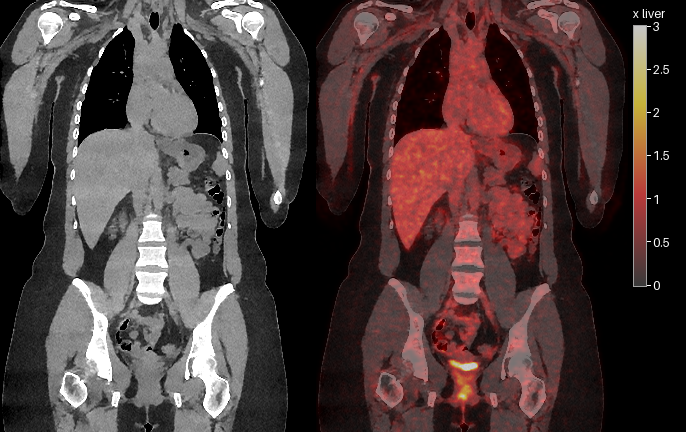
PET/CT with FDG, coronal slice; left: CT; right: fused PET/CT.
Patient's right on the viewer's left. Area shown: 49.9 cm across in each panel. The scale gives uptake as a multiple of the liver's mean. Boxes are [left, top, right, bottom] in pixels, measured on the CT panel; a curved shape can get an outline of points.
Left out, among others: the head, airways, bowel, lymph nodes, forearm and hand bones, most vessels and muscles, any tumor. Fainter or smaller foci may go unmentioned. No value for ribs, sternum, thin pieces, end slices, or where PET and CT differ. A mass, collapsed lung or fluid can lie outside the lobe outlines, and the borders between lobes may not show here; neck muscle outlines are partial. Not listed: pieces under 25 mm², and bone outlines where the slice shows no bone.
The plane lies in the middle of the trunk.
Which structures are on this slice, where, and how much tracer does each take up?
| Structure | Location | Uptake |
|---|---|---|
| liver | [75, 127, 171, 247] | here 1.0 times the whole liver's mean |
| lower lobe of the left lung | [196, 124, 221, 140] | - |
| lower lobe of the right lung | [77, 115, 125, 144] | about 0.2 x liver |
| middle lobe of the right lung | [81, 81, 131, 119] | about 0.2 x liver |
| upper lobe of the left lung | [168, 24, 221, 125] | about 0.2 x liver |
| upper lobe of the right lung | [89, 27, 134, 84] | about 0.2 x liver |
| pancreas | [168, 167, 188, 185] | about 0.6 x liver |
| spleen | [212, 152, 224, 174] | about 0.7 x liver |
| stomach with its contents | [164, 139, 205, 170] | about 0.7 x liver |
| heart muscle | outline 171,91 178,91 187,95 195,106 196,126 185,135 165,134 155,128 153,123 153,115 156,112 157,120 166,129 182,131 190,126 192,114 188,102 181,96 171,94 | about 0.8 x liver |
| left atrium | [155, 101, 160, 109] | - |
| right atrium | [127, 86, 150, 123] | about 0.8 x liver |
| left ventricle | [157, 94, 191, 130] | about 0.9 x liver |
| aorta | [144, 40, 165, 64] and [152, 172, 163, 214] and [147, 77, 162, 93] | about 0.8 x liver |
| left iliac vein | [164, 291, 176, 317] | - |
| IVC | [131, 167, 146, 216] and [131, 122, 146, 135] | about 0.8 x liver |
| pulmonary artery | [155, 56, 172, 78] | about 0.8 x liver |
| right gluteus maximus | [58, 412, 70, 431] and [49, 353, 53, 367] | - |
| left gluteus medius | [216, 293, 245, 376] | about 0.2 x liver |
| right gluteus medius | [49, 286, 86, 376] | about 0.2 x liver |
| left gluteus minimus | [211, 320, 227, 375] | about 0.2 x liver |
| right gluteus minimus | outline 88,320 91,320 92,323 92,334 81,364 74,370 69,370 73,366 80,350 | about 0.2 x liver |
| left iliopsoas muscle | [166, 226, 213, 326] | about 0.2 x liver |
| right iliopsoas muscle | [87, 222, 137, 314] | about 0.2 x liver |
| left iliac bone and acetabulum | outline 225,283 231,283 233,290 221,302 211,321 210,342 214,354 211,357 197,357 189,368 189,375 186,379 184,376 185,365 192,346 194,328 208,315 218,292 | about 0.5 x liver |
| left ischiopubic ramus and ischium | [171, 392, 181, 406] | - |
| right iliac bone and acetabulum | outline 75,277 84,283 89,291 92,304 106,318 104,342 106,343 108,360 111,363 111,380 108,380 106,376 100,376 97,362 86,355 88,343 93,334 93,315 84,297 77,287 72,284 72,280 | about 0.4 x liver |
| right ischiopubic ramus and ischium | [112, 391, 120, 405] | - |
| sacrum | [138, 295, 160, 302] | - |
| left clavicle | [211, 0, 244, 8] | about 0.3 x liver |
| right clavicle | [75, 4, 95, 10] and [61, 0, 67, 4] | - |
| left femur | [192, 355, 228, 417] | about 0.3 x liver |
| right femur | [60, 356, 101, 407] | about 0.3 x liver |
| left humerus | [241, 9, 263, 39] and [259, 66, 263, 99] and [274, 190, 281, 203] | about 0.2 x liver |
| right humerus | [37, 10, 62, 44] | about 0.2 x liver |
| left scapula | [222, 6, 242, 30] and [248, 0, 262, 9] | about 0.4 x liver |
| right scapula | [41, 0, 54, 9] and [69, 11, 78, 19] | about 0.4 x liver |
| vertebrae (parts of three levels) | [138, 220, 164, 240] and [135, 246, 167, 265] and [135, 271, 165, 291] | about 0.8 x liver |
| right ribs | [112, 27, 121, 36] and [98, 47, 103, 56] and [87, 66, 92, 75] and [82, 84, 86, 93] and [77, 101, 81, 109] and [75, 115, 79, 123] and [73, 129, 78, 139] and [73, 147, 76, 156] and [70, 170, 73, 179] and [72, 196, 74, 204] and [74, 221, 76, 227] | - |
| left ribs | [183, 30, 193, 39] and [202, 49, 206, 56] and [210, 67, 215, 75] and [214, 86, 217, 94] and [218, 102, 221, 110] and [221, 117, 225, 125] and [222, 131, 226, 139] and [222, 147, 227, 158] and [226, 170, 229, 179] and [227, 196, 229, 206] | - |
Further areas of uptake in the abdomen or pelvis: [135, 361, 160, 370] and [143, 393, 149, 399]; brightest of these: peak above the display maximum of 3 x liver.